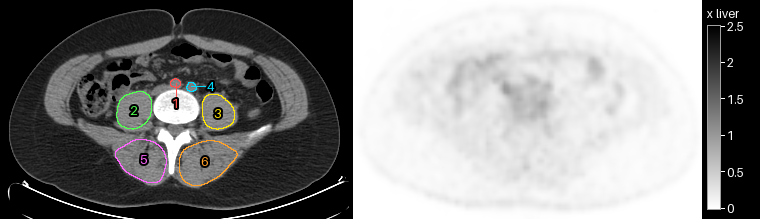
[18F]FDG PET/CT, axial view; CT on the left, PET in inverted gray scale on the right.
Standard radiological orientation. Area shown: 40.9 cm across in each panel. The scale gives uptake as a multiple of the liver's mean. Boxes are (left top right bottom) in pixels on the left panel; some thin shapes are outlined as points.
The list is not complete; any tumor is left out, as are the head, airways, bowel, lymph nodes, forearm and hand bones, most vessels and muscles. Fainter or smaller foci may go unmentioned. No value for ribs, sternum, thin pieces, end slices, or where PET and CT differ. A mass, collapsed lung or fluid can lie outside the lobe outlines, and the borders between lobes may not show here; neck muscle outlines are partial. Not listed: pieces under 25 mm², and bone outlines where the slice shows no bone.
The slice passes through the abdomen.
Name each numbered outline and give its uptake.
1: right common iliac artery
2: right psoas, mean uptake 0.2 times the liver's
3: left psoas, mean uptake 0.2 times the liver's
4: left common iliac artery
5: right deep back muscles, mean uptake 0.2 times the liver's
6: left deep back muscles, mean uptake 0.2 times the liver's
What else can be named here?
Left ilium: (252 126 267 136)
Vertebra: (154 90 197 123) and outline 162,131 174,141 182,133 187,133 189,137 189,140 181,144 177,150 172,172 169,172 167,145 159,139; mean uptake 0.7 times the liver's